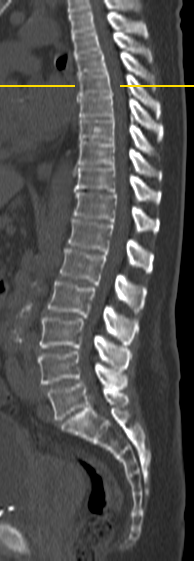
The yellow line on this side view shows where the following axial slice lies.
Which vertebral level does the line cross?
The line crosses the T6 vertebral body.
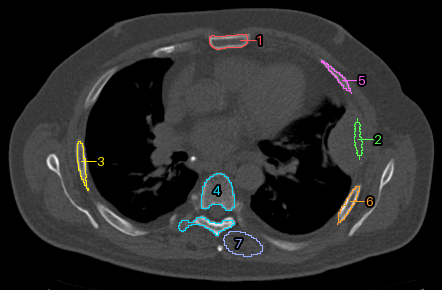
CT, axial slice, bone window.
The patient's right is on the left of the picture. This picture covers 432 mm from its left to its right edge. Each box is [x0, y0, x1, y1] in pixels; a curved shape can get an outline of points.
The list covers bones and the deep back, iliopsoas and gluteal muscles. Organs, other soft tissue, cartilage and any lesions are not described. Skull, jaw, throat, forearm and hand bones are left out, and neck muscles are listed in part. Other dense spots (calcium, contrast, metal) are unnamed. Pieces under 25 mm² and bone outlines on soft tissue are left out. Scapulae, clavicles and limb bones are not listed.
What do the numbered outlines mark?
1: sternum
2: left 5th rib
3: right 5th rib
4: T6 vertebra
5: left 4th rib
6: left 6th rib
7: left deep back muscles
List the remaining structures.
Left 7th rib: [275, 241, 300, 248] and [236, 203, 243, 223]
Right 3rd rib: [151, 48, 165, 56]
Right 4th rib: outline 112,69 114,69 113,73 105,81 93,103 86,108 84,107 87,95 97,81
Right 6th rib: outline 98,205 130,223 138,231 146,233 124,233 101,214 and [170, 216, 176, 226]
Right deep back muscles: [169, 228, 213, 251]